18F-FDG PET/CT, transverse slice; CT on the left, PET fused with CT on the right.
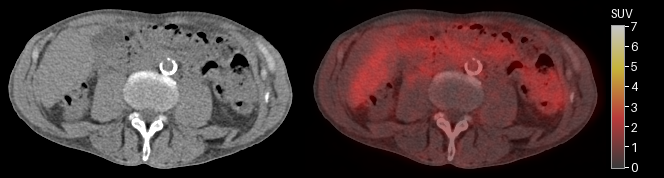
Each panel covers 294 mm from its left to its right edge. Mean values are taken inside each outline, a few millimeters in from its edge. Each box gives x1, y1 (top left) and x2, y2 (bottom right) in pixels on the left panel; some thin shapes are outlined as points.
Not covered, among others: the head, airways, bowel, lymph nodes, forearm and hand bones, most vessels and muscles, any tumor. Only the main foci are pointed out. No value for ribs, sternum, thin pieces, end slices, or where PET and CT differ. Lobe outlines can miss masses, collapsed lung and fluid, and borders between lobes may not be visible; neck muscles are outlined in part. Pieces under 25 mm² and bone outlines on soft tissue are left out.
Abdomen.
Structures:
- Gallbladder: x1=91 y1=25 x2=121 y2=55; mean SUV 1.9
- Right kidney: x1=70 y1=104 x2=84 y2=117
- Liver: x1=36 y1=27 x2=98 y2=107; mean SUV 1.7
- Aorta: x1=160 y1=58 x2=176 y2=72
- Left paraspinal muscles: x1=153 y1=130 x2=201 y2=164; mean SUV 0.7
- Right paraspinal muscles: x1=93 y1=128 x2=138 y2=163; mean SUV 0.7
- Left psoas muscle: x1=177 y1=78 x2=210 y2=124; mean SUV 0.8
- Right psoas muscle: x1=91 y1=71 x2=122 y2=118; mean SUV 0.9
- Vertebrae (parts of two levels): x1=130 y1=71 x2=175 y2=86 and x1=130 y1=113 x2=138 y2=118 and outline 134,118 144,124 144,130 147,133 150,132 153,122 161,121 162,124 161,129 156,130 147,139 149,155 146,160 142,158 145,136 131,124